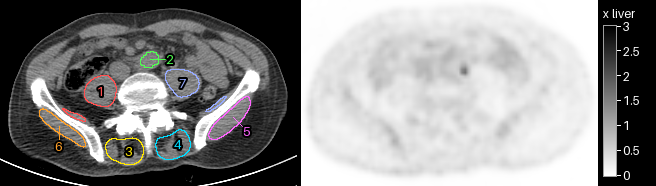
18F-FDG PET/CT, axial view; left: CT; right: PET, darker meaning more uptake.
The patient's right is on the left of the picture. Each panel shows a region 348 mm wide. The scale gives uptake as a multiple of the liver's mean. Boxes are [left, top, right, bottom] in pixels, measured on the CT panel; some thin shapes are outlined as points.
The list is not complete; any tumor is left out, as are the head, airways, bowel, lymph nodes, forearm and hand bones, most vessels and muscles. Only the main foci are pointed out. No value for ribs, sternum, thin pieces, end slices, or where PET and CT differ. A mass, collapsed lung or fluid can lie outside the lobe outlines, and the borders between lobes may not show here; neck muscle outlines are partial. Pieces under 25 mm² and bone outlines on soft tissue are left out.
Level of the iliac crests.
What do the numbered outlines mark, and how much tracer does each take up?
1: right psoas and iliacus, mean uptake 0.3 times the liver's
2: aorta
3: right deep back muscles, mean uptake 0.3 times the liver's
4: left deep back muscles, mean uptake 0.3 times the liver's
5: left gluteus medius, mean uptake 0.3 times the liver's
6: right gluteus medius, mean uptake 0.3 times the liver's
7: left psoas and iliacus, mean uptake 0.2 times the liver's
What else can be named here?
Inferior vena cava: [109, 61, 129, 78]; mean uptake 0.8 times the liver's
Left ilium: outline 250,69 258,75 257,87 218,117 208,128 204,145 196,148 194,140 198,123 235,92; mean uptake 0.5 times the liver's
Right ilium: outline 38,78 43,80 51,99 65,115 93,129 97,134 103,153 102,161 98,161 91,154 86,139 76,128 33,100 31,85; mean uptake 0.6 times the liver's
Vertebrae (parts of two levels): [120, 73, 165, 97] and outline 153,103 160,103 167,112 183,113 186,116 184,119 172,117 170,119 173,124 167,128 167,124 154,114 156,108 133,110 130,113 133,119 124,124 122,132 119,127 117,129 117,124 112,119 123,115 127,106 and [157, 121, 164, 125] and [143, 128, 149, 142]; mean uptake 0.5 times the liver's